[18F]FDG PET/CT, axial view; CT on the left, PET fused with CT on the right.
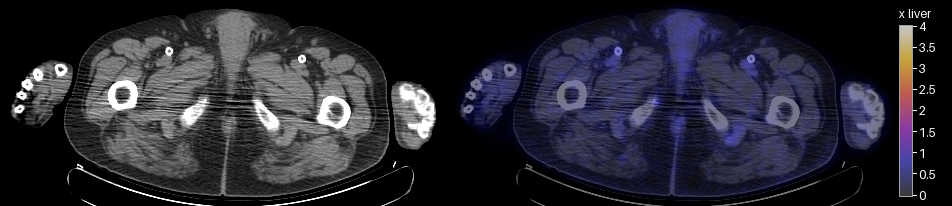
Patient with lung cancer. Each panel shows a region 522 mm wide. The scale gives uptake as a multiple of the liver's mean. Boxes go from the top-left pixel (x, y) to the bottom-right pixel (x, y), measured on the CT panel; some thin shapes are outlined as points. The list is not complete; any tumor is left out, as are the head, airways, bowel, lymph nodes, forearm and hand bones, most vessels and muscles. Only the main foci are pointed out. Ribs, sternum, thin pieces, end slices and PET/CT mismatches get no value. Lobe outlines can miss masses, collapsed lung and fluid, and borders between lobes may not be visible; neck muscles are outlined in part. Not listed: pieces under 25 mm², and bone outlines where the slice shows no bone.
Pelvis.
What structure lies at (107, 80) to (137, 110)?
Right femur, mean uptake 0.2 times the liver's.
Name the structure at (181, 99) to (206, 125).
Right inferior pubic (ischiopubic) ramus and ischium.
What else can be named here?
Left inferior pubic (ischiopubic) ramus and ischium: (254, 99) to (278, 131); mean uptake 0.2 times the liver's
Left gluteus maximus: (254, 137) to (348, 181); mean uptake 0.2 times the liver's
Left femur: (316, 95) to (350, 128); mean uptake 0.2 times the liver's
Right gluteus maximus: (107, 123) to (195, 175); mean uptake 0.2 times the liver's